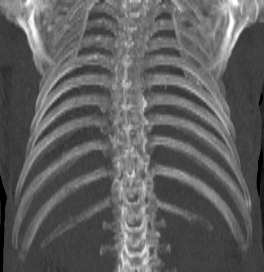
Thick-slab coronal CT projection of the posterior ribs.
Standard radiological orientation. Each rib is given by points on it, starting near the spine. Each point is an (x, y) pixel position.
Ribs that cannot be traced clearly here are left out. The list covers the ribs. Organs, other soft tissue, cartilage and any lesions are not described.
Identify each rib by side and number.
Right rib 3: (106, 7)
Left rib 3: (164, 8)
Right rib 4: (105, 24)
Left rib 4: (163, 24)
Right rib 5: (102, 40) (82, 43)
Left rib 5: (160, 43)
Right rib 6: (99, 58) (78, 62) (55, 78)
Left rib 6: (157, 60) (178, 61)
Right rib 7: (98, 79) (77, 81) (56, 93)
Left rib 7: (156, 78) (177, 80) (198, 92)
Right rib 8: (98, 99) (77, 101) (57, 112)
Left rib 8: (156, 98) (177, 102) (198, 112)
Right rib 9: (99, 119) (78, 123) (57, 135)
Left rib 9: (157, 118) (178, 123) (199, 133)
Right rib 10: (100, 145) (79, 151) (60, 164)
Left rib 10: (158, 140) (179, 146) (201, 158)
Right rib 11: (102, 172) (82, 181) (62, 194)
Left rib 11: (160, 170) (182, 176) (203, 189)
Right rib 12: (104, 202) (84, 216) (64, 228)
Left rib 12: (163, 205) (184, 214) (205, 224)